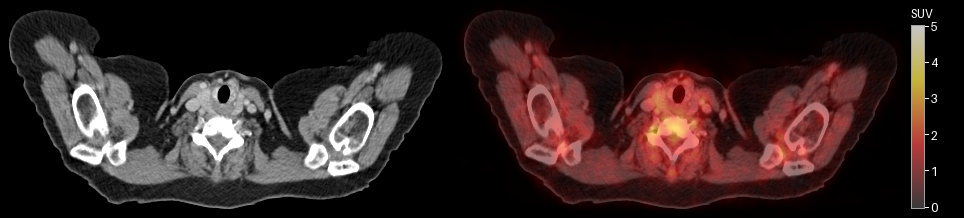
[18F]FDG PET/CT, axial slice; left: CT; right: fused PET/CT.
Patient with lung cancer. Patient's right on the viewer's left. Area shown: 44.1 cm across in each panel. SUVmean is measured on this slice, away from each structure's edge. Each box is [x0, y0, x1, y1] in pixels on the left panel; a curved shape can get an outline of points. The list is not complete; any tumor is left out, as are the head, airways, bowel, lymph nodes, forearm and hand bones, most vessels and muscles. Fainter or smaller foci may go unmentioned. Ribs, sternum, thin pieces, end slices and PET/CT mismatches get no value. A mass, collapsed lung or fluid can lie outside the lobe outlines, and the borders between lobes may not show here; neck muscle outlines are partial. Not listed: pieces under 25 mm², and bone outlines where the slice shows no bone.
Lower neck.
The left thyroid lobe is at [234, 94, 243, 113]. The right thyroid lobe is at [197, 90, 210, 109]. The left deep back muscles (part) are at [224, 150, 246, 175], SUVmean 1.6. The right deep back muscles (part) are at [181, 147, 208, 172], SUVmean 1.6. Left clavicle [304, 145, 326, 167]: SUVmean 1.4. The right clavicle is at [106, 142, 126, 163]. Left humerus [329, 102, 373, 156]: SUVmean 1.1. Right humerus [72, 84, 108, 139]: SUVmean 1.1. The left scapula is at [325, 148, 358, 175], SUVmean 0.8. Right scapula [72, 137, 109, 164]: SUVmean 0.7. Cervical vertebrae (parts of two levels), [195, 118, 240, 137] and [241, 130, 250, 135] and [192, 133, 206, 141] and [232, 136, 242, 140] and [197, 141, 242, 160], SUVmean 2.8.